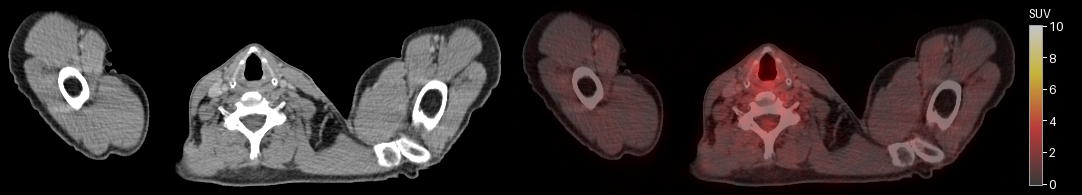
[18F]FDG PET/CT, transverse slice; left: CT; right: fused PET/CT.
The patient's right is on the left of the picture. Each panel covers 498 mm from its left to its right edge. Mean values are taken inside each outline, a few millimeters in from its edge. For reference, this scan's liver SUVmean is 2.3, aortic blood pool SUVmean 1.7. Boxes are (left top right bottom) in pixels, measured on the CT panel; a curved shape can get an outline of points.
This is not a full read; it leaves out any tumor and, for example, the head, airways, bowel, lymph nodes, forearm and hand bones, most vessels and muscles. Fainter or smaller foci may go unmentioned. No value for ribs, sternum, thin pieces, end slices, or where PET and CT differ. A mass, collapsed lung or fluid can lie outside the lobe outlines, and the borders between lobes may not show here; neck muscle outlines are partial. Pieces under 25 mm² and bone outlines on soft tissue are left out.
The slice passes through the middle of the neck.
Left deep back muscles (part), (263 139 290 164), SUVmean 1.2. The right deep back muscles (part) are at (218 139 243 161), SUVmean 1.3. Left clavicle (373 142 400 165): SUVmean 0.6. The left humerus is at (413 80 446 131), SUVmean 0.5. The right humerus is at (58 66 88 109), SUVmean 0.6. The left scapula is at (397 135 429 162), SUVmean 0.8. Cervical vertebrae (parts of two levels): (241 92 260 99) and outline 263,99 271,109 283,103 279,111 285,119 263,132 257,145 259,151 251,158 251,140 237,128 226,127 218,108 220,106 233,114 238,102 244,108 253,108.
There is a focus of increased uptake in the middle of the neck, near the midline, in front of the spine (peak SUV 3.5 in this picture), at (241 66 244 73).